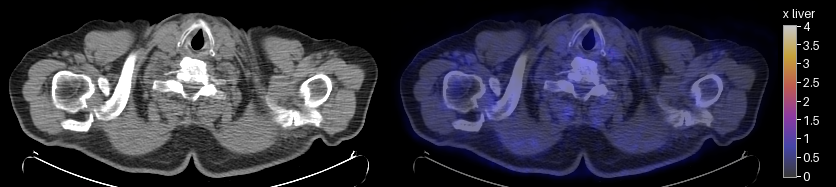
[18F]FDG PET/CT, axial slice; left: CT; right: fused PET/CT.
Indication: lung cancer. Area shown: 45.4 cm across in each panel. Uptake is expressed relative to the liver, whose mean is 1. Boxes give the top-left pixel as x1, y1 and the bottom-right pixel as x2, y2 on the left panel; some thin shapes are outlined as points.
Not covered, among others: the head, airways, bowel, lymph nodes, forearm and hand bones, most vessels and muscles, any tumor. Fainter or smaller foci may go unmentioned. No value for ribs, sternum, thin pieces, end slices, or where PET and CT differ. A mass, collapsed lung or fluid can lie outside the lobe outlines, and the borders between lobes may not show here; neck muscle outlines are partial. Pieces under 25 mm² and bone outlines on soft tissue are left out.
The slice passes through the lower neck.
On this slice:
- Left deep back muscles (part): x1=195 y1=98 x2=217 y2=123; mean uptake 0.5 times the liver's
- Right deep back muscles (part): x1=159 y1=95 x2=182 y2=121; mean uptake 0.6 times the liver's
- Left clavicle: x1=278 y1=111 x2=293 y2=125
- Right clavicle: outline 129,59 132,59 132,66 128,93 122,109 108,119 97,117 93,108 113,94; mean uptake 0.5 times the liver's
- Left humerus: x1=301 y1=74 x2=331 y2=107; mean uptake 0.4 times the liver's
- Right humerus: x1=52 y1=71 x2=93 y2=112; mean uptake 0.4 times the liver's
- Left scapula: x1=293 y1=105 x2=320 y2=124; mean uptake 0.3 times the liver's
- Right scapula: x1=62 y1=108 x2=93 y2=130 and x1=99 y1=79 x2=108 y2=93
- Vertebrae (parts of three levels): x1=186 y1=58 x2=202 y2=62 and x1=165 y1=59 x2=225 y2=84 and x1=153 y1=81 x2=180 y2=91 and x1=170 y1=85 x2=185 y2=97 and x1=192 y1=85 x2=215 y2=100 and x1=214 y1=91 x2=224 y2=98; mean uptake 0.6 times the liver's